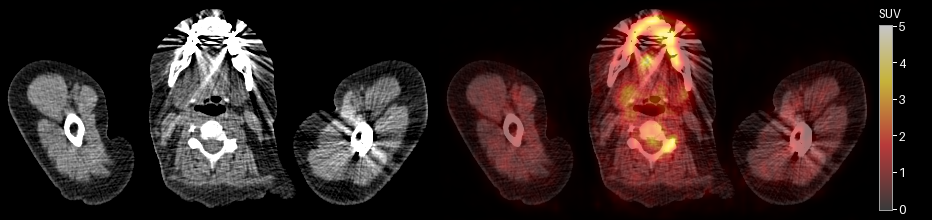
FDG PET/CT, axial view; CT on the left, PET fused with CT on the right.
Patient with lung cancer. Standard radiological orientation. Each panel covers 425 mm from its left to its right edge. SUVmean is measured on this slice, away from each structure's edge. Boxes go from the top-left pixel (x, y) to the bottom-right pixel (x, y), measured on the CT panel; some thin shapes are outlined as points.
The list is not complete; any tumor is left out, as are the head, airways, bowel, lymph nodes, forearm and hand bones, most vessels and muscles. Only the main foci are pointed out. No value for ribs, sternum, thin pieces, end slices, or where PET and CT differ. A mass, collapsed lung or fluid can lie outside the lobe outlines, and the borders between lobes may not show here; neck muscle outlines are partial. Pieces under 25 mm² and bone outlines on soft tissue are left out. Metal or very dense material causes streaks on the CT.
Level of the middle cervical spine.
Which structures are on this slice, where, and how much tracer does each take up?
Anatomy and uptake:
Left deep back muscles (part): (219, 162) to (232, 175)
Left humerus: (351, 122) to (371, 156); SUVmean about 1.1
Right humerus: (65, 113) to (83, 147); SUVmean about 0.9
Cervical vertebrae (parts of two levels): (201, 120) to (221, 136) and (189, 125) to (195, 130) and outline (222, 134) (224, 134) (225, 140) (235, 139) (235, 149) (222, 153) (212, 165) (208, 156) (198, 147) (192, 147) (189, 144) (190, 139) (195, 139) (204, 151) (215, 154) (224, 145) (225, 140) (218, 139)
A focus of increased uptake lies at the level of the middle of the neck, over 4 cm in front of the spine, near the midline, at (194, 17) to (220, 39); peak SUV 4.2 in this picture. A focus of increased uptake lies at the level of the middle of the neck, over 4 cm in front of the spine, near the midline, at (203, 56) to (211, 65); peak SUV 4.2 in this picture. Focal uptake at the level of the middle of the neck, over 4 cm in front of the spine, at (217, 29) to (238, 64): peak SUV 4.1 in this picture.